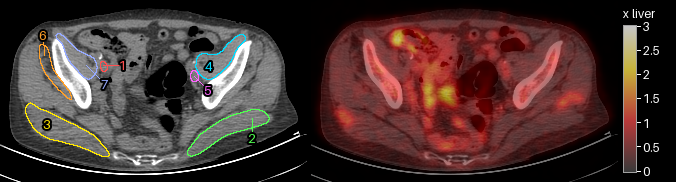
PET/CT with FDG, axial view; CT on the left, PET fused with CT on the right.
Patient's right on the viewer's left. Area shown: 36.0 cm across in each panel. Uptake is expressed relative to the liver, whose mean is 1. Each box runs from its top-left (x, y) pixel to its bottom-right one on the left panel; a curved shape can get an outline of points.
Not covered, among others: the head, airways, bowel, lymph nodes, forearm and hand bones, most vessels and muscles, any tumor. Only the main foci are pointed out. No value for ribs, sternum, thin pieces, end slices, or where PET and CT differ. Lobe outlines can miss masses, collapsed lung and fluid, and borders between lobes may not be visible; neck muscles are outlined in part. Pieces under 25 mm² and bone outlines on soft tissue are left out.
Pelvis.
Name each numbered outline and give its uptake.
1: right external iliac vein
2: left gluteus maximus, about 0.3 x liver
3: right gluteus maximus, about 0.6 x liver
4: left iliopsoas muscle, about 0.5 x liver
5: left external iliac vein
6: right gluteus minimus, about 0.5 x liver
7: right iliopsoas muscle, about 0.6 x liver
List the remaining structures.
Left iliac artery: (190, 61) to (195, 66)
Right external iliac artery: (98, 53) to (102, 58)
Left gluteus medius: (220, 53) to (277, 114); about 0.7 x liver
Right gluteus medius: (20, 46) to (74, 116); about 0.5 x liver
Left gluteus minimus: outline (256, 46) (263, 48) (264, 53) (253, 76) (236, 93) (225, 98) (226, 92) (244, 72) (250, 51); about 0.4 x liver
Left iliac bone: outline (248, 41) (249, 50) (240, 77) (215, 106) (206, 107) (202, 100) (205, 86) (230, 66) (239, 48); about 0.9 x liver
Right iliac bone: (52, 39) to (90, 108); about 1.0 x liver
Sacrum: (113, 153) to (176, 164)
There is increased uptake outside the named organs at (131, 90) to (138, 99) and (83, 33) to (89, 42) (highest among them: up to 2.4 x liver).